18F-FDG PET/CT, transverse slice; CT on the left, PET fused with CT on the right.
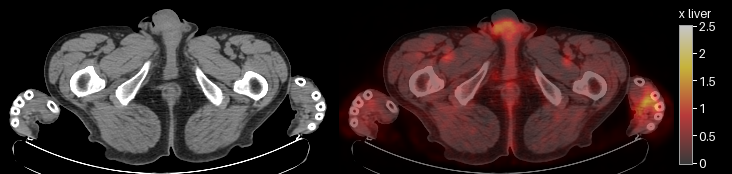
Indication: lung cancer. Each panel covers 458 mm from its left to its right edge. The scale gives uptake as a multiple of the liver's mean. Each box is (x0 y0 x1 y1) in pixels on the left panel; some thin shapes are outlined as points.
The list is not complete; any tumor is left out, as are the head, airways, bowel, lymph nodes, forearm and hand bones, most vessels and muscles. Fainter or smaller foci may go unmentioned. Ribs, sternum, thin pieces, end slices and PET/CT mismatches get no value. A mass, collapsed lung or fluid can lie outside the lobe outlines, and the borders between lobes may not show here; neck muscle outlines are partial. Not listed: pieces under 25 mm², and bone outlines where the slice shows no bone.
Pelvis.
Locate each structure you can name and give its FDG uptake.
Outlined structures:
Left gluteus maximus: (188 106 250 151); about 0.3 x liver
Right gluteus maximus: (90 104 158 150); about 0.3 x liver
Left ischiopubic ramus and ischium: (195 68 222 105); about 0.3 x liver
Right ischiopubic ramus and ischium: outline 148,61 147,72 133,97 126,104 122,104 116,96 117,88 134,77; about 0.4 x liver
Left femur: (234 71 267 100); about 0.3 x liver
Right femur: (70 66 104 96); about 0.4 x liver